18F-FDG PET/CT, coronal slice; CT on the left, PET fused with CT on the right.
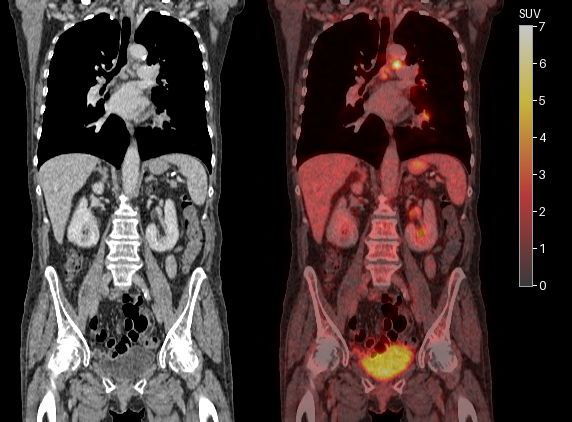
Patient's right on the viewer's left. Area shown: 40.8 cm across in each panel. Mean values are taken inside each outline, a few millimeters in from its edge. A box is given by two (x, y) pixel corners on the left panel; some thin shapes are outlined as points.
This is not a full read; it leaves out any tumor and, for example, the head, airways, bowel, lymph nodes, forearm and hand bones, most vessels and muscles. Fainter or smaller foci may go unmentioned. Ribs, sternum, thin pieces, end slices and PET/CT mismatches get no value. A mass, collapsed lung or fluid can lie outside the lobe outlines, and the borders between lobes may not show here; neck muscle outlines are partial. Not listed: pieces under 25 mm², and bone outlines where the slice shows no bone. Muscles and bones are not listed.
The plane lies in the middle of the trunk.
Anatomy and uptake:
Left adrenal: (145, 174)-(155, 183)
Right adrenal: (94, 163)-(107, 183)
Bladder: (99, 347)-(154, 380); SUV up to 6.0 here
Left kidney: (146, 199)-(178, 250); mean SUV 1.7, similar to the liver
Right kidney: (67, 197)-(99, 247) and (93, 184)-(101, 192); mean SUV 1.5, below the liver
Liver: (39, 152)-(99, 243); mean SUV 2.0
Lower lobe of the left lung: (135, 90)-(211, 170); mean SUV 0.3, well below the liver
Lower lobe of the right lung: (37, 86)-(127, 166); mean SUV 0.3, well below the liver
Middle lobe of the right lung: (63, 84)-(89, 93)
Upper lobe of the left lung: (135, 11)-(203, 102); mean SUV 0.3, well below the liver
Upper lobe of the right lung: (48, 13)-(119, 87); mean SUV 0.2, well below the liver
Pancreas: (170, 182)-(176, 187)
Spleen: (161, 154)-(207, 205); mean SUV 1.9, similar to the liver
Stomach with its contents: (147, 158)-(168, 173); mean SUV 2.9, above the liver
Left lobe of the thyroid: (133, 0)-(134, 7)
Left atrium: (110, 84)-(144, 117); mean SUV 1.4, below the liver
Aorta: (122, 144)-(138, 192) and (130, 45)-(146, 57); mean SUV 1.5, below the liver
Left iliac vein: (131, 272)-(145, 288) and (153, 304)-(162, 323); mean SUV 1.1, below the liver
Right iliac vein: (98, 272)-(111, 292) and (89, 296)-(99, 318); mean SUV 1.3, below the liver
Portal or splenic vein: (177, 176)-(179, 179)
Pulmonary artery: (137, 66)-(153, 78) and (98, 81)-(113, 87); mean SUV 1.3, below the liver
There is a focus of increased uptake in the chest, near the midline, next to the pulmonary artery (peak above the display maximum of SUV 7), at (122, 58)-(143, 78). Focal uptake in the chest, left of the midline, next to the lower lobe of the left lung, at (163, 113)-(170, 119): SUV up to 4.2 here.